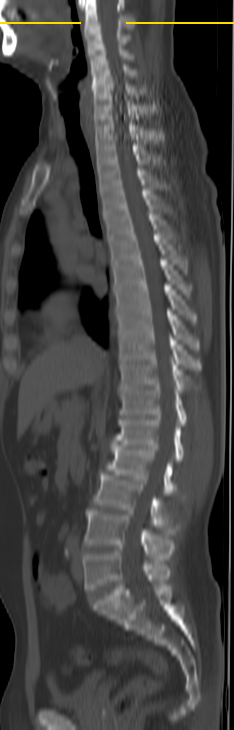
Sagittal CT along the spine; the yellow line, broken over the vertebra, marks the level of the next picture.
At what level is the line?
The slice is at C2.
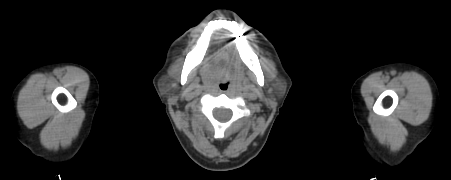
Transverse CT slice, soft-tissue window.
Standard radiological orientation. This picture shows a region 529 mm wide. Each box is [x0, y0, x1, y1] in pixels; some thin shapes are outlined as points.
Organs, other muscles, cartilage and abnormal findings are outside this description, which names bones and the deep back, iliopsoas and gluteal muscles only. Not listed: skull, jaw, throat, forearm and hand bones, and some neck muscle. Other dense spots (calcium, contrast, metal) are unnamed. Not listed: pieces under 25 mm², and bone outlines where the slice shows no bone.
Structures:
- C2: [201, 95, 248, 137]
- Left humerus: [374, 90, 397, 115]
- Right humerus: [52, 87, 75, 111]